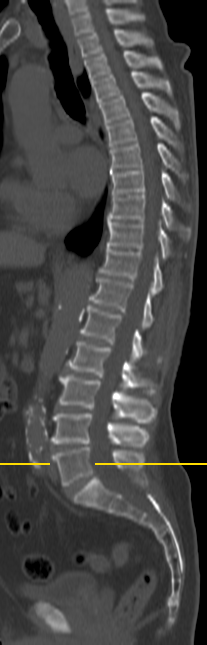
The yellow line on this side view shows where the following axial slice lies.
The slice is at L5.
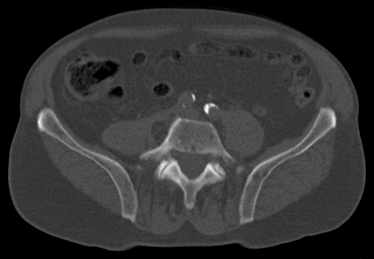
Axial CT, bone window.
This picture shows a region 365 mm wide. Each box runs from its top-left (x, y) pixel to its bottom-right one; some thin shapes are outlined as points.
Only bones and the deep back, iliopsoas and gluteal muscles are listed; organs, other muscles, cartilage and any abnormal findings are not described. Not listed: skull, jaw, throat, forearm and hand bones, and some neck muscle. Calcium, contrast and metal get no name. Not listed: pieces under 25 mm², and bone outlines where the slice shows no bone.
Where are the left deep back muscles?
At (197, 189) to (234, 233).
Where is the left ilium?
Outline (321, 106) (333, 109) (336, 125) (311, 147) (284, 160) (266, 175) (254, 203) (253, 220) (240, 224) (240, 198) (252, 169) (261, 161) (299, 143) (314, 125).
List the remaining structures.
Sacrum: (237, 166) to (243, 174)
Left psoas: (221, 111) to (260, 153)
Left iliacus: (260, 144) to (283, 157)
L5 vertebra: (141, 118) to (234, 163) and outline (172, 160) (189, 180) (199, 177) (207, 164) (222, 179) (203, 185) (194, 195) (193, 207) (186, 207) (183, 189) (174, 180) (161, 179)
Right psoas: (104, 118) to (153, 151)
Right iliacus: (86, 144) to (105, 151)
Right gluteus medius: outline (43, 137) (51, 138) (67, 151) (96, 164) (113, 184) (116, 204) (107, 207) (64, 176) (44, 148)
Right deep back muscles: (141, 181) to (182, 231)
Right ilium: outline (43, 108) (51, 108) (62, 127) (83, 148) (105, 155) (125, 169) (136, 192) (134, 222) (121, 214) (117, 186) (100, 165) (38, 128) (37, 115)
Left gluteus medius: (260, 135) to (333, 214)